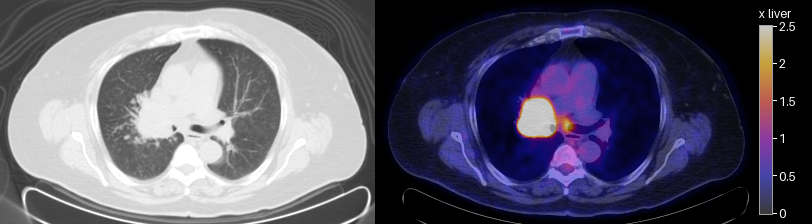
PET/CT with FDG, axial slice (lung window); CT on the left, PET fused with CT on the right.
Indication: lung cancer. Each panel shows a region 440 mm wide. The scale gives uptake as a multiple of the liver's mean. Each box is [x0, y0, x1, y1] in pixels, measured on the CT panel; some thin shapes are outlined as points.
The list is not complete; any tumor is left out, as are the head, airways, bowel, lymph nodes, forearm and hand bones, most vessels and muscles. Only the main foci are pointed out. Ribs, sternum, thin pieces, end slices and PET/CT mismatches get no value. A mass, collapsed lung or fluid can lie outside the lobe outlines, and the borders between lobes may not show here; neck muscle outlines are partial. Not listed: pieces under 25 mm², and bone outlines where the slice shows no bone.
The slice passes through the chest.
[{"structure": "left lower lobe", "location": "[208, 131, 275, 179]", "uptake": "mean uptake 0.2 times the liver's"}, {"structure": "right lower lobe", "location": "[112, 134, 183, 179]", "uptake": "mean uptake 0.4 times the liver's"}, {"structure": "left upper lobe", "location": "[197, 39, 280, 138]", "uptake": "mean uptake 0.2 times the liver's"}, {"structure": "right upper lobe", "location": "[96, 43, 180, 157]", "uptake": "mean uptake 0.2 times the liver's"}, {"structure": "aorta", "location": "[162, 64, 189, 93] and [199, 140, 221, 162]", "uptake": "mean uptake 0.7 times the liver's"}, {"structure": "pulmonary artery", "location": "[170, 64, 216, 122] and [221, 126, 232, 138]", "uptake": "mean uptake 0.7 times the liver's"}, {"structure": "left deep back muscles", "location": "[191, 181, 219, 195]", "uptake": "mean uptake 0.4 times the liver's"}, {"structure": "right deep back muscles", "location": "[156, 180, 182, 194]", "uptake": "mean uptake 0.3 times the liver's"}, {"structure": "left scapula", "location": "[267, 139, 304, 183]"}, {"structure": "right scapula", "location": "outline 73,132 79,132 81,134 85,153 89,160 101,172 106,185 103,183 99,173 86,158 82,144 73,136"}, {"structure": "sternum", "location": "[179, 26, 205, 38]"}, {"structure": "vertebrae (parts of three levels)", "location": "[174, 145, 198, 166] and [173, 170, 181, 174] and [192, 171, 199, 174] and [170, 173, 203, 185] and [185, 188, 188, 194]"}, {"structure": "right ribs", "location": "[99, 57, 117, 75] and [90, 106, 98, 139] and [108, 163, 136, 185] and [164, 165, 173, 177]"}, {"structure": "left ribs", "location": "[263, 57, 278, 76] and [281, 102, 286, 130] and [243, 159, 270, 185] and [200, 164, 230, 185]"}]
Increased uptake in the chest, right of the midline, next to the right upper lobe and the pulmonary artery covers [138, 96, 194, 137] (peak above 2.5 times the liver's mean, the top of the scale).